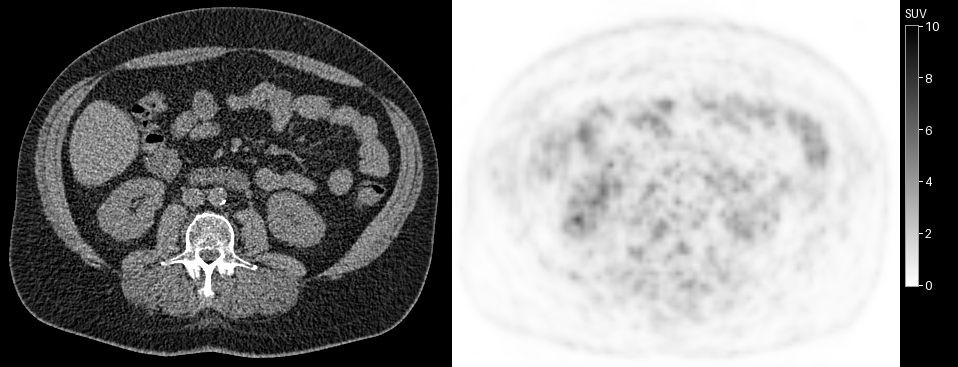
[18F]FDG PET/CT, transverse slice; CT on the left, PET in inverted gray scale on the right.
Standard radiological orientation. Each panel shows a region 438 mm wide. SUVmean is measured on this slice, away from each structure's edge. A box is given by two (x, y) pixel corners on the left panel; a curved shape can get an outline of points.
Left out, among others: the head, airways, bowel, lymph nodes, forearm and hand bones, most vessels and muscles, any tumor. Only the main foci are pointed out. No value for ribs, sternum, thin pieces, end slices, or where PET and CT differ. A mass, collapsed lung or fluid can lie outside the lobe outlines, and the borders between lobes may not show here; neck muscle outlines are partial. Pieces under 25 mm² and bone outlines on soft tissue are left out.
The slice passes through the abdomen.
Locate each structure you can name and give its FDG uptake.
The left kidney is at (268, 192)-(324, 245), SUVmean 2.2. The right kidney is at (98, 179)-(164, 239), SUVmean 2.9. Liver, (69, 100)-(137, 185), SUVmean 1.6 away from the focus. Aorta (208, 186)-(227, 205): SUVmean 1.3. Inferior vena cava (183, 188)-(204, 205): SUVmean 2.4. Left deep back muscles (215, 266)-(293, 316): SUVmean 1.6. The right deep back muscles are at (126, 266)-(201, 315), SUVmean 1.2. The left psoas is at (238, 209)-(267, 255), SUVmean 1.4. The right psoas is at (157, 203)-(184, 251), SUVmean 1.4. Vertebra, outline (205, 212) (224, 217) (230, 223) (234, 255) (256, 266) (234, 265) (228, 271) (215, 265) (211, 269) (208, 295) (205, 293) (206, 272) (201, 265) (195, 265) (191, 275) (182, 262) (162, 264) (186, 250) (186, 231) (195, 217), SUVmean 2.2.
On PET there is increased uptake at (119, 214)-(131, 228) and (136, 183)-(155, 206), in or next to the right kidney (brightest of these: peak SUV 6.5 in this picture).
There is a focus of increased uptake in the liver (peak SUV 4.9 in this picture), at (127, 128)-(136, 141).